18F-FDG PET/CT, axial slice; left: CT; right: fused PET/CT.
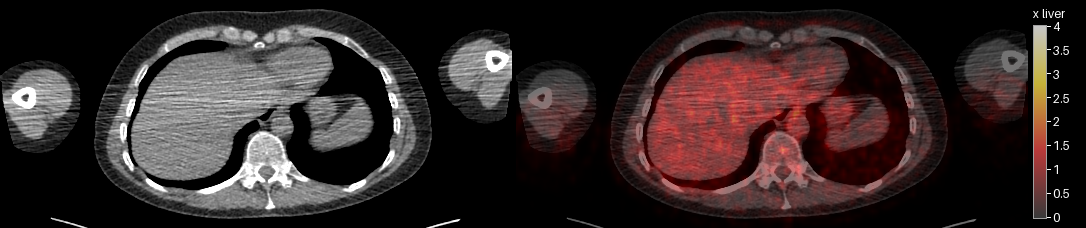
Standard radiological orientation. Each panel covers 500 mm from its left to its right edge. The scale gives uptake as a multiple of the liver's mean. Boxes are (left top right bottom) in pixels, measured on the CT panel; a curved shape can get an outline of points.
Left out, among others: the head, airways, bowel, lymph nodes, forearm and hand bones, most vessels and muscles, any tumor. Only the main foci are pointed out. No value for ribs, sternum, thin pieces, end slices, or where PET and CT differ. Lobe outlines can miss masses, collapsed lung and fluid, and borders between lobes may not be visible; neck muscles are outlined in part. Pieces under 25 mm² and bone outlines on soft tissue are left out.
Lower chest and upper abdomen.
Anatomy and uptake:
- Liver: (132 53 269 177); here 1.0 times the whole liver's mean
- Left lower lobe: (287 53 392 185); mean uptake 0.3 times the liver's
- Right lower lobe: outline 253,120 257,121 257,129 244,138 240,166 226,180 189,189 159,185 150,178 149,175 175,181 212,175 227,162 233,136 and outline 158,60 168,62 152,78 140,100 139,111 132,120 141,81 146,76 147,70 and (127 129 131 148)
- Right middle lobe: (161 40 228 60)
- Left upper lobe: (319 38 355 63)
- Spleen: (321 109 361 138)
- Stomach: (318 106 332 120)
- Myocardium: (294 47 333 90)
- Left ventricle: (308 53 327 75)
- Right ventricle: (266 47 310 81); mean uptake 0.4 times the liver's
- Aorta: (272 115 294 137); mean uptake 0.9 times the liver's
- Inferior vena cava: (235 104 251 117)
- Left deep back muscles: (274 184 331 206); mean uptake 0.4 times the liver's
- Right deep back muscles: (208 187 263 207); mean uptake 0.3 times the liver's
- Left humerus: (485 50 508 71); mean uptake 0.0 times the liver's
- Right humerus: (12 87 35 108); mean uptake 0.2 times the liver's
- Vertebrae (parts of two levels): (243 131 290 187) and (266 198 273 207); mean uptake 0.8 times the liver's
- Right ribs: (135 67 146 84) and (126 99 134 115) and (121 124 126 141) and (123 153 133 170) and (201 164 247 192) and (147 179 166 192)
- Left ribs: (343 38 367 57) and (380 70 390 83) and (389 93 397 107) and (394 118 399 133) and (380 151 393 170) and (286 162 307 180) and (343 181 364 190)